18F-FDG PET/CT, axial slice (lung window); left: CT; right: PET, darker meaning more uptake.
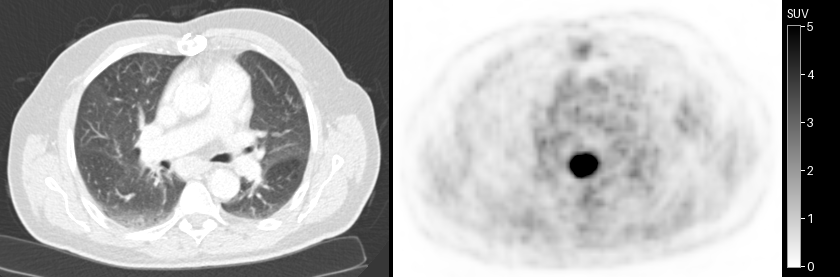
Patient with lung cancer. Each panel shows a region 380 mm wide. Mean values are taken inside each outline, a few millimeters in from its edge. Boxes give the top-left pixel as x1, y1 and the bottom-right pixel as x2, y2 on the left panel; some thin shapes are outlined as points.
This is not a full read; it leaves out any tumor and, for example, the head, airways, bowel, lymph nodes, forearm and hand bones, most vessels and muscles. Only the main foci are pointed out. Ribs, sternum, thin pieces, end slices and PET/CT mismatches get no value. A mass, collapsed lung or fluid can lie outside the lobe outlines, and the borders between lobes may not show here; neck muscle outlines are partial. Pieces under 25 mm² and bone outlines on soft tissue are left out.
The slice passes through the chest.
On this slice:
Left lower lobe: x1=222 y1=157 x2=308 y2=219; SUVmean 0.8
Right lower lobe: x1=76 y1=152 x2=184 y2=227; SUVmean 0.9
Right middle lobe: x1=75 y1=109 x2=141 y2=165; SUVmean 0.7
Left upper lobe: x1=233 y1=51 x2=309 y2=168; SUVmean 0.7
Right upper lobe: x1=78 y1=52 x2=184 y2=127; SUVmean 0.5
Right atrium: x1=164 y1=85 x2=174 y2=100
Aorta: x1=175 y1=83 x2=207 y2=114 and x1=210 y1=171 x2=238 y2=197; SUVmean 1.4
Pulmonary artery: outline 218,65 231,66 243,80 243,93 232,115 231,127 243,153 257,163 257,170 254,173 239,170 232,157 224,151 218,136 208,137 197,147 175,156 145,159 147,143 207,116 212,107 210,72; SUVmean 1.4
Left deep back muscles: x1=204 y1=231 x2=238 y2=250; SUVmean 1.0
Right deep back muscles: x1=158 y1=234 x2=194 y2=253; SUVmean 0.9
Left scapula: outline 335,155 342,159 341,165 323,186 314,206 299,220 299,216 307,210 320,187 330,175 332,159
Right scapula: x1=45 y1=177 x2=88 y2=229
Sternum: x1=177 y1=36 x2=206 y2=54
Vertebrae (parts of two levels): x1=181 y1=183 x2=214 y2=214 and x1=181 y1=220 x2=191 y2=227 and x1=204 y1=220 x2=212 y2=225 and x1=179 y1=223 x2=217 y2=242; SUVmean 1.8
Right ribs: x1=84 y1=52 x2=120 y2=84 and x1=67 y1=132 x2=75 y2=171 and x1=82 y1=198 x2=106 y2=227 and outline 177,209 180,212 180,218 158,237 145,239 130,236 135,232 146,231 164,224 174,216
Left ribs: x1=307 y1=97 x2=317 y2=150 and x1=290 y1=183 x2=308 y2=210 and x1=214 y1=207 x2=224 y2=222 and x1=258 y1=220 x2=278 y2=228
Focal uptake in the chest, near the midline, next to the pulmonary artery and the right lower lobe, at x1=175 y1=152 x2=206 y2=178: peak above SUV 5, the top of the scale.